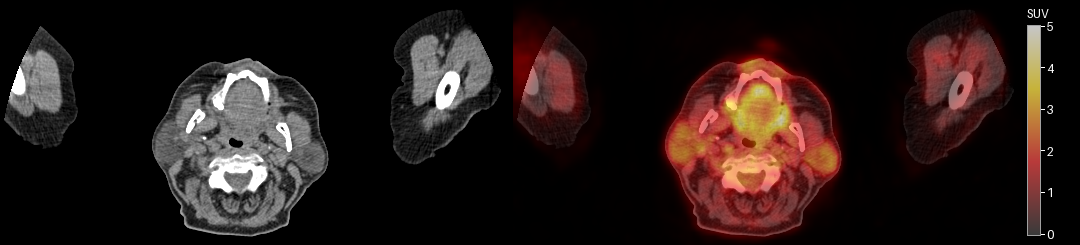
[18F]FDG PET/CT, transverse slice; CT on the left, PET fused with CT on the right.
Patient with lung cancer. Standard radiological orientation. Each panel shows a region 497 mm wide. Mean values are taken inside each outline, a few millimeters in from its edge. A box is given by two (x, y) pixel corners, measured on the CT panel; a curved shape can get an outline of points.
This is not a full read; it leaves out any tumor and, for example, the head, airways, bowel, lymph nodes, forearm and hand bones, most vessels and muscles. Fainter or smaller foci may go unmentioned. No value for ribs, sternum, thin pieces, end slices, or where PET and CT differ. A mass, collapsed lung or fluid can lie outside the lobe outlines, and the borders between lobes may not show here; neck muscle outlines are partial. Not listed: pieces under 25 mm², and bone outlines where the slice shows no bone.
Level of the upper cervical spine.
| Structure | Location | Uptake |
|---|---|---|
| left humerus | (437, 70)-(459, 108) | SUVmean 0.9 |
| right humerus | (12, 73)-(24, 93) | - |
| cervical vertebra | (211, 155)-(265, 192) | SUVmean 2.5 |
Focal uptake at the level of the upper neck, left of the midline, in front of the spine, at (257, 108)-(273, 128): peak SUV 4.8 in this picture. A focus of increased uptake lies at the level of the upper neck, over 4 cm in front of the spine, at (240, 87)-(253, 96); peak SUV 4.4 in this picture. Focal uptake at the level of the upper neck, near the midline, in front of the spine, at (224, 111)-(232, 127): peak SUV 4.1 in this picture.